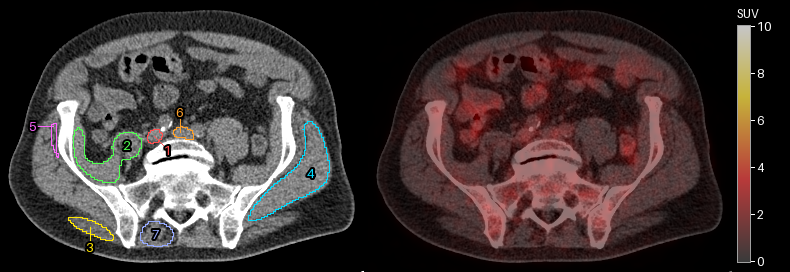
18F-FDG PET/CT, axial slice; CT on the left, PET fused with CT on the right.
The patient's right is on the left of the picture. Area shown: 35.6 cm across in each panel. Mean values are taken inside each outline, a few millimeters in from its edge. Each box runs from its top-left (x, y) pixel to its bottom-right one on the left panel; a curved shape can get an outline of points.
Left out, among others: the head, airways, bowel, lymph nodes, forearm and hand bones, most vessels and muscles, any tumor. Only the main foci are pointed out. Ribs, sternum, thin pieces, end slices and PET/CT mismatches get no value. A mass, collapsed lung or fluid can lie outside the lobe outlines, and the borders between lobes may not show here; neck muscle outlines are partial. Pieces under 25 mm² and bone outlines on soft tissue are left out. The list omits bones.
Pelvis.
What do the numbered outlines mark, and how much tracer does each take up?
1: right iliac vein
2: right iliopsoas, SUVmean 0.9
3: right gluteus maximus, SUVmean 0.6
4: left gluteus medius, SUVmean 0.7
5: right gluteus minimus
6: left iliac vein
7: right deep back muscles, SUVmean 0.7
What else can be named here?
Left iliac artery: (191, 123) to (204, 137)
Right iliac artery: (157, 115) to (172, 131)
Left deep back muscles: (187, 223) to (215, 246); SUVmean 0.8
Left gluteus maximus: (245, 212) to (295, 239); SUVmean 0.5
Right gluteus medius: outline (37, 144) (52, 152) (74, 183) (109, 207) (112, 223) (102, 222) (54, 199) (37, 185) (31, 168) (33, 149); SUVmean 0.7
Left gluteus minimus: (297, 129) to (301, 154)
Left iliacus: outline (273, 103) (278, 106) (283, 121) (281, 157) (266, 176) (243, 182) (237, 177) (237, 170) (261, 163) (270, 151); SUVmean 1.0
Left psoas: (208, 118) to (247, 160); SUVmean 0.7